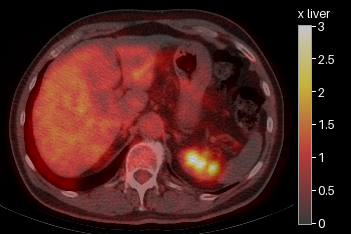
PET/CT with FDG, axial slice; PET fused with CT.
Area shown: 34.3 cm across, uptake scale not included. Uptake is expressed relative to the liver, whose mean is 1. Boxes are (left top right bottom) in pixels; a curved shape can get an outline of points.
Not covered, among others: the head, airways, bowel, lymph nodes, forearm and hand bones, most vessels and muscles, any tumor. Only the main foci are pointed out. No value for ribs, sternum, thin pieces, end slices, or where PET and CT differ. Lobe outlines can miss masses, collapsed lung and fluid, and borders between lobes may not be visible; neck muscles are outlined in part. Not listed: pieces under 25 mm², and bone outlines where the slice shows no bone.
Level of the lung bases and upper abdomen.
Left adrenal gland at (174 132 183 142). Right adrenal gland: (119 123 130 137). Left kidney (179 148 213 179): mean uptake 2.2 times the liver's. Liver, (32 34 179 175), mean uptake on this slice 1.1 times the whole liver's mean. The right lower lobe is at outline 45,68 30,109 30,132 37,156 58,178 78,180 100,174 124,151 117,169 104,182 83,190 66,190 43,177 28,155 24,135 25,111 38,75. The spleen is at (219 132 261 183). Stomach (160 41 211 124): mean uptake 0.6 times the liver's. The aorta is at (139 114 163 137), mean uptake 0.9 times the liver's. Inferior vena cava: (122 111 137 123). Portal and splenic vein: (114 89 122 96) and (210 137 220 144). Left deep back muscles (146 190 200 211): mean uptake 0.4 times the liver's. Right deep back muscles (82 189 136 211): mean uptake 0.4 times the liver's. The vertebra is at (124 143 160 210), mean uptake 0.9 times the liver's. Right ribs at (29 77 36 89) and (21 112 24 124) and (26 155 33 169) and (104 176 124 187) and (62 191 76 196). The left ribs are at (244 51 255 60) and (263 83 269 95) and (267 118 272 132) and (248 162 261 178) and (200 194 215 200).
Increased uptake in or close to the left kidney lies at (187 152 205 169) and (208 163 217 172); brightest of these: peak above 3 times the liver's mean, the top of the scale.